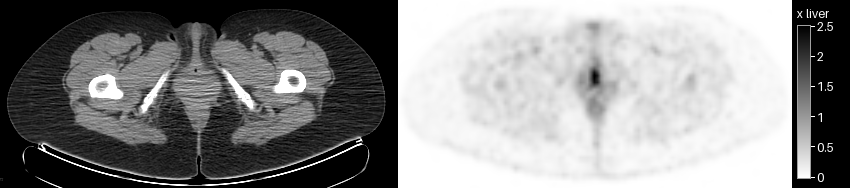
18F-FDG PET/CT, axial view; left: CT; right: PET, darker meaning more uptake.
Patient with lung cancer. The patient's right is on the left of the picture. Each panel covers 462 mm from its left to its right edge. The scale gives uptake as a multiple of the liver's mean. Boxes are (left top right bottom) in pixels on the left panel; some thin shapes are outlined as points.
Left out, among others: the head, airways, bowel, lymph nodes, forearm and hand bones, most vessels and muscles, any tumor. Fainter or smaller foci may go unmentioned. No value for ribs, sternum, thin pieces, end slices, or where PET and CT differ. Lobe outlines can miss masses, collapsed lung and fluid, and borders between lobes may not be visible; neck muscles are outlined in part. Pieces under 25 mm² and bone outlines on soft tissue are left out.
Pelvic level.
Left gluteus maximus (234 103 314 143): about 0.3 x liver. Right gluteus maximus (75 105 162 143): about 0.3 x liver. The left ischiopubic ramus and ischium are at outline 222,69 248,94 253,103 252,108 248,107 238,97. Right ischiopubic ramus and ischium at outline 165,73 167,74 166,77 156,92 156,95 146,110 142,111 141,106 144,99. The left femur is at (274 69 306 93), about 0.5 x liver. The right femur is at (88 74 122 99), about 0.4 x liver.
A focus of increased uptake lies in the region below the hip bones, near the midline, at (194 71 199 83); peak above the display maximum of 2.5 x liver.